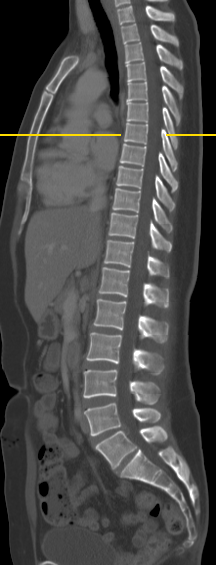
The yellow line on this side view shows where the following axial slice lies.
The line crosses the T7 vertebral body.
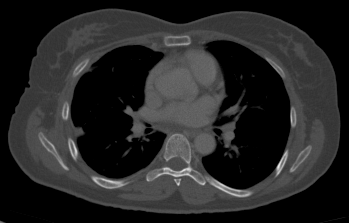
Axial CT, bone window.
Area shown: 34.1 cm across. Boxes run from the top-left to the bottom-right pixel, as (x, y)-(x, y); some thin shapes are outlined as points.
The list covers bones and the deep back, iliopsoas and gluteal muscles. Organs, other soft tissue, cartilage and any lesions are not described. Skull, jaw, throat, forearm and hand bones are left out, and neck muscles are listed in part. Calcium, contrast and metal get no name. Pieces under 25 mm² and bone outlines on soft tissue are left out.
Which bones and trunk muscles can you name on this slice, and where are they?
On this slice:
Part of T6: (175, 179)-(180, 185)
T7 vertebra: (164, 134)-(191, 162) and (146, 166)-(205, 184)
Left 4th rib: (266, 57)-(283, 76)
Left 5th rib: (290, 106)-(296, 125)
Left 6th rib: (277, 149)-(288, 175)
Left 7th rib: outline (203, 174) (233, 190) (246, 190) (252, 193) (248, 196) (236, 196) (224, 192) (209, 183)
Right 4th rib: (73, 59)-(88, 75)
Right 5th rib: (63, 102)-(68, 118)
Right 6th rib: (69, 139)-(77, 159)
Right 7th rib: (92, 176)-(125, 189)
Sternum: (165, 36)-(190, 45)
Left scapula: (290, 146)-(310, 171)
Right scapula: (39, 133)-(67, 169)
Left deep back muscles: (181, 179)-(212, 199)
Right deep back muscles: (136, 176)-(172, 195)